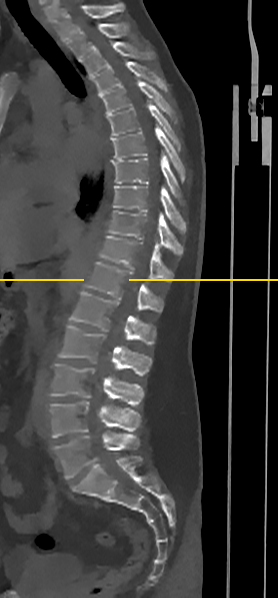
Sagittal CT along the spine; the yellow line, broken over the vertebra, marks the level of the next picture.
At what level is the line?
The line crosses the T12 vertebral body.
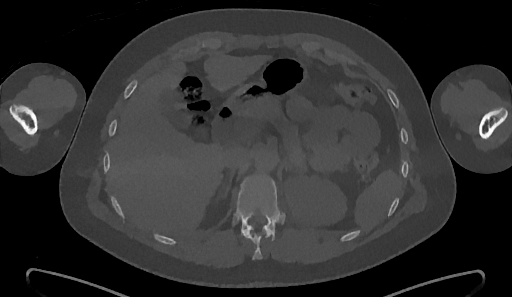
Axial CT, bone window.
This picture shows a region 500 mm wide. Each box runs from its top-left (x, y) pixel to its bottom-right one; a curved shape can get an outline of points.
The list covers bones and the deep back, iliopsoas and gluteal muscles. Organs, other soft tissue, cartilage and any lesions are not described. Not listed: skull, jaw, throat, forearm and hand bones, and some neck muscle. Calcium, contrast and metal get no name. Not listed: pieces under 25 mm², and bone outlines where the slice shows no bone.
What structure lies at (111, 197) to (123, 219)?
Right 10th rib.
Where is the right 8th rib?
At (109, 120) to (116, 136).
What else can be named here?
Left 9th rib: (401, 161) to (407, 177)
Right 7th rib: (124, 80) to (136, 97)
Part of T11: (252, 251) to (261, 259)
Right 9th rib: (103, 152) to (110, 173)
Left humerus: (479, 105) to (509, 139)
Right humerus: (9, 102) to (37, 135)
Left 12th rib: (280, 215) to (284, 222)
Left 8th rib: (401, 129) to (407, 144)
Right deep back muscles: (186, 234) to (251, 264)
Left 11th rib: (340, 231) to (359, 241)
T12 vertebra: (238, 174) to (278, 241)
Left 7th rib: (388, 89) to (397, 107)
Right 12th rib: (234, 216) to (238, 222)
Left 10th rib: (388, 198) to (397, 216)
Left deep back muscles: (266, 232) to (333, 262)
Right 11th rib: (155, 234) to (176, 244)